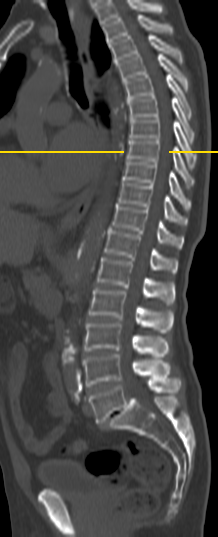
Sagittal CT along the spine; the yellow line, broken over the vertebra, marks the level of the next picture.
Level: T8.
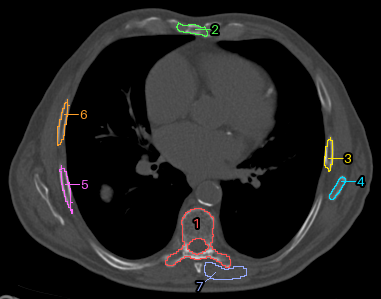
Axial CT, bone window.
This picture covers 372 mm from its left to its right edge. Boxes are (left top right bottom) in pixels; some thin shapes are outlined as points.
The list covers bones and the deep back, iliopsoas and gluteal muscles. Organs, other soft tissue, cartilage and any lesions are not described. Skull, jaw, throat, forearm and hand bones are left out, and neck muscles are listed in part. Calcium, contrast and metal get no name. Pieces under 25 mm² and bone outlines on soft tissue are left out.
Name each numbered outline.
1: T8 vertebra
2: sternum
3: left 7th rib
4: left scapula
5: right 7th rib
6: right 6th rib
7: left deep back muscles
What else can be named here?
Part of T7: (194 262 201 272)
Left 6th rib: (318 77 330 111)
Left 8th rib: outline 319,197 321,198 317,213 300,241 283,258 271,261 277,259 290,247
Right 8th rib: outline 93,245 108,256 128,263 151,263 164,254 170,253 163,260 146,267 119,268 105,261 and (174 238 179 248)
Right scapula: (34 175 63 223)
Right deep back muscles: (153 260 193 279)